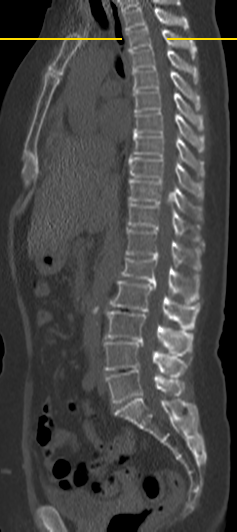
The yellow line on this side view shows where the following axial slice lies.
The slice is at T3.
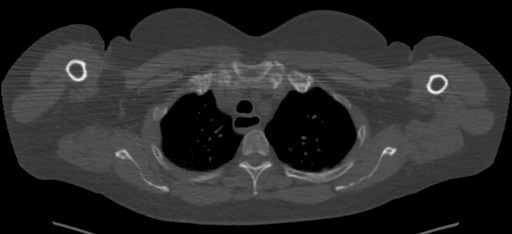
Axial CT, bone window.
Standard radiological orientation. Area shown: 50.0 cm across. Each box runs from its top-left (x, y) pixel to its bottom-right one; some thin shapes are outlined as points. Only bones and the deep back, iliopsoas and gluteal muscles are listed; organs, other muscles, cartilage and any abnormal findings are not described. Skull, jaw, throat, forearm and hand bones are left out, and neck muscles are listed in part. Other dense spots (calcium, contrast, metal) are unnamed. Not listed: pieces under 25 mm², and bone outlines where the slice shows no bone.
T3 vertebra at (243, 130) to (268, 154) and (240, 163) to (271, 188). Left 1st rib: (291, 70) to (313, 91). The left 2nd rib is at (332, 93) to (350, 108). The left 3rd rib is at (358, 126) to (365, 145). Left 4th rib: outline (351, 161) (353, 163) (350, 168) (323, 182) (288, 175) (284, 169) (322, 173). The right 1st rib is at (189, 73) to (211, 92). The right 2nd rib is at (154, 105) to (166, 119). Right 3rd rib: (152, 144) to (166, 168). Right 4th rib at (189, 172) to (219, 181). Sternum: (230, 61) to (272, 84). Left clavicle at (265, 71) to (283, 87). Right clavicle at (216, 68) to (235, 85). Left humerus at (426, 73) to (448, 94). Right humerus: (65, 59) to (87, 81). The left scapula is at (357, 146) to (395, 181) and (336, 182) to (354, 189). Right scapula: (116, 148) to (168, 191). Left deep back muscles: (260, 170) to (288, 191). Right deep back muscles: (223, 170) to (251, 191).